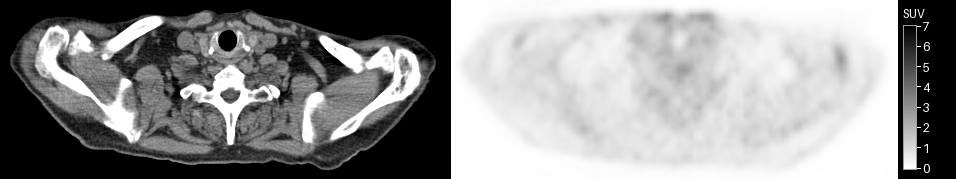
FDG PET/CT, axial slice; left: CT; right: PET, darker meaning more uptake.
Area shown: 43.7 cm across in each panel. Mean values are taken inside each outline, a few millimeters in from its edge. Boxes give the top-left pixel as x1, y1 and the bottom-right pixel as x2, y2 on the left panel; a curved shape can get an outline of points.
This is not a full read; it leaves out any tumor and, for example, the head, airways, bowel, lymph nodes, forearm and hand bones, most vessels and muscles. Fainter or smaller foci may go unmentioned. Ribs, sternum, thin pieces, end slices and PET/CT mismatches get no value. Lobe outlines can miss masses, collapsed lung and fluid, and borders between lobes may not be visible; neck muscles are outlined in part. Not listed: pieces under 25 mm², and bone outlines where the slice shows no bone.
Level of the thoracic inlet.
Left thyroid lobe at x1=248 y1=36 x2=257 y2=46. Right thyroid lobe at x1=199 y1=38 x2=207 y2=56. Left deep back muscles, x1=238 y1=106 x2=270 y2=139, SUVmean 0.9. The right deep back muscles are at x1=192 y1=108 x2=224 y2=139, SUVmean 1.0. Left clavicle, x1=319 y1=35 x2=394 y2=72, SUVmean 1.3. Right clavicle, outline 149,17 160,17 162,22 106,58 69,53 70,42 78,32 94,43 103,43, SUVmean 0.9. Left scapula, outline 398,49 407,49 414,55 419,72 417,84 405,96 370,112 349,133 331,139 334,129 392,83 395,76 393,53 and x1=302 y1=94 x2=325 y2=142, SUVmean 0.8. Right scapula, outline 55,27 65,30 70,38 58,64 99,99 114,101 120,83 131,82 122,93 122,104 136,112 134,127 139,133 135,139 131,141 122,130 106,123 102,111 90,97 52,76 40,64 40,44 47,32, SUVmean 0.9. Vertebrae (parts of two levels) x1=215 y1=66 x2=244 y2=87 and outline 214,83 225,88 219,96 228,104 240,97 241,91 235,88 241,84 251,91 265,88 271,95 268,100 251,100 240,109 234,121 231,143 228,142 228,124 223,112 214,103 192,99 198,89 213,91: SUVmean 1.8. The right rib is at x1=180 y1=85 x2=202 y2=97. Left rib: x1=265 y1=85 x2=279 y2=96.